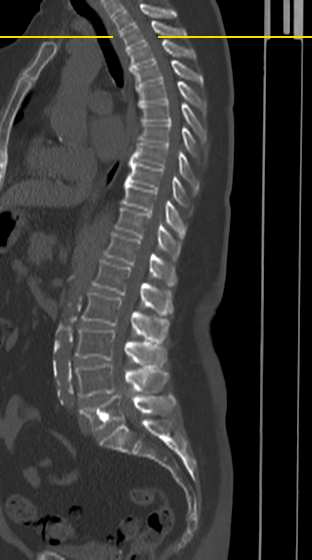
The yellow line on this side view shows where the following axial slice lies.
The line crosses the T2 vertebral body.
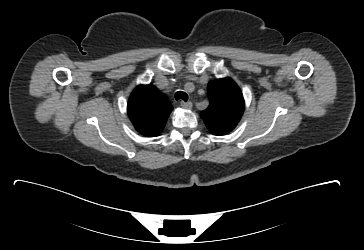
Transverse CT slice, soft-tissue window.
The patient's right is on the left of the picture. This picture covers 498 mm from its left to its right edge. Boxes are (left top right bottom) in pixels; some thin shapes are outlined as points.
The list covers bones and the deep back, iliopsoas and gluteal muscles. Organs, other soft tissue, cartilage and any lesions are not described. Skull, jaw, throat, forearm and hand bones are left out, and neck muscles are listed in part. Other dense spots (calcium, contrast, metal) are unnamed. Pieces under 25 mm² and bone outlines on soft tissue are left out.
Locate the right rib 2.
At (118 97 126 113).
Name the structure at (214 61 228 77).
Left rib 1.
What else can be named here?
Left paraspinal muscles: (191 140 208 154)
Left rib 3: outline 244,122 245,126 235,139 230,141 215,141 209,138 209,136 214,135 228,135 236,131
Right humerus: (52 67 71 84)
Left humerus: (295 61 313 79)
T2: (173 110 196 127) and (179 137 197 157)
Left clavicle: (192 53 210 72)
Right scapula: outline 92,117 96,118 99,130 104,138 110,143 118,145 134,154 129,157 120,147 109,144 103,140 97,128 93,124 87,122 87,119
Left scapula: outline 278,107 286,109 286,112 280,114 275,119 271,129 265,134 249,140 243,147 240,147 238,143 242,143 250,138 260,135 269,128
Part of T3: (163 131 181 144) and (199 138 208 143) and (192 131 198 137)
Left rib 2: (243 88 250 106)
Right rib 3: outline 124,124 139,137 151,138 164,136 164,138 159,143 141,143 129,136
Right rib 1: (137 70 152 84)
Right paraspinal muscles: (162 141 182 155)
Right clavicle: (156 55 175 72)